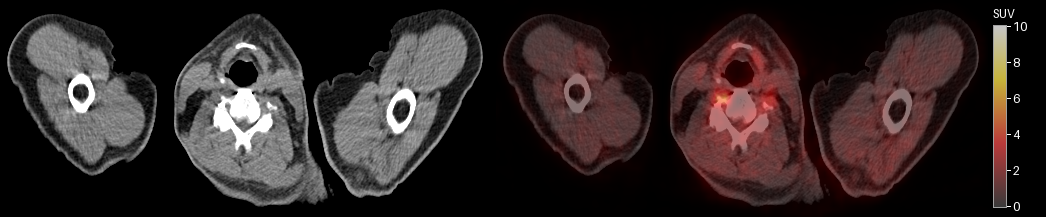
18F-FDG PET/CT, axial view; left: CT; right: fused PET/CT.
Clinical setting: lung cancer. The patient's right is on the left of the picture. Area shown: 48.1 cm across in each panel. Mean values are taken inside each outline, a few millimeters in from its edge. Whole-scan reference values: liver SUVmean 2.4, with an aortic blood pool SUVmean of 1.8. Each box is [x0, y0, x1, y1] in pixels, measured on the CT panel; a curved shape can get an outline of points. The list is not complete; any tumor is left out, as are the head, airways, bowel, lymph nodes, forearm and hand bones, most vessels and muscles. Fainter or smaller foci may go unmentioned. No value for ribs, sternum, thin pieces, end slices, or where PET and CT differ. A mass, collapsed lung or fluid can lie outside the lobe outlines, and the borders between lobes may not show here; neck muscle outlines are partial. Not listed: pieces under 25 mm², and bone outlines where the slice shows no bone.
Middle of the neck.
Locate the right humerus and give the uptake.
At [68, 73, 93, 113]; SUVmean 0.8.
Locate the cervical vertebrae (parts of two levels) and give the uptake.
At [218, 89, 258, 118] and [267, 103, 275, 108] and outline 216,109 226,112 242,132 248,131 269,114 271,125 266,130 259,128 252,132 249,148 243,144 236,147 233,129 221,130 220,125 215,125 213,117 and [250, 111, 258, 121]; SUVmean 1.4.
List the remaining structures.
Left humerus: [387, 88, 415, 134]; SUVmean 0.7
There is a focus of increased uptake in the middle of the neck, right of the midline, next to the spine (peak SUV 5.2 in this picture), at [217, 90, 233, 105]. A focus of increased uptake lies in the middle of the neck, left of the midline, beside the spine, at [268, 92, 277, 105]; peak SUV 3.8 in this picture. At the edge of a vertebra, degenerative change or muscle can take up FDG; infection, inflammation or a tumor can look the same.